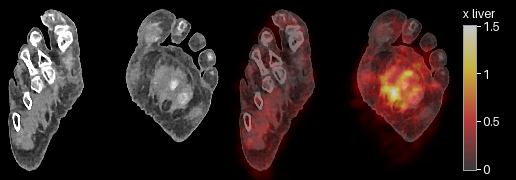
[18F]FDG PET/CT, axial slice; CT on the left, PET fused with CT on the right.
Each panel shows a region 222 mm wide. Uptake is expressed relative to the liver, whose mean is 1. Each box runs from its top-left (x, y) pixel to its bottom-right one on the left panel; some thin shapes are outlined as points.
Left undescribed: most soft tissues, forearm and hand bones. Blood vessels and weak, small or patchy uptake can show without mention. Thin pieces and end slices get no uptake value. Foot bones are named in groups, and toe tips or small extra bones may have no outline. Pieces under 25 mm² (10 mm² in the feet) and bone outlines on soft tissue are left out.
The slice passes through the ankles or feet.
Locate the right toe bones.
At (47, 13) to (71, 60) and (31, 30) to (50, 67) and (21, 48) to (37, 73).
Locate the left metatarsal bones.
At (172, 79) to (177, 86).
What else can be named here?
Right metatarsal bones: outline (47, 65) (53, 68) (54, 78) (51, 81) (44, 81) (39, 92) (30, 91) (31, 106) (27, 107) (24, 103) (24, 93) (31, 90) (32, 74) and (14, 111) to (19, 130)
A focus of increased uptake lies in the left ankle or foot, at (150, 70) to (181, 107); peak above 1.5 times the liver's mean, the top of the scale. Blood vessels and other physiologic uptake can look like this, as can disease.